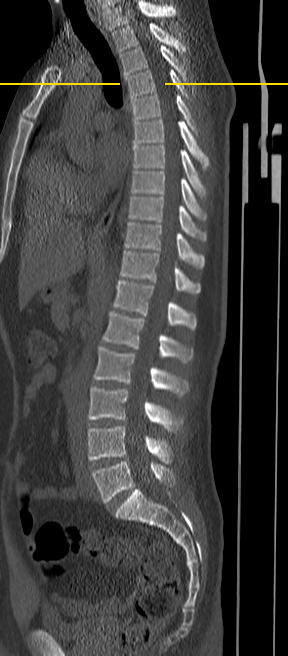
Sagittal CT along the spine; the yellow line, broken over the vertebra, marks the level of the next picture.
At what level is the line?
Level: T4.
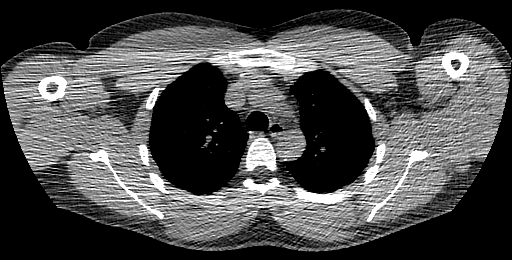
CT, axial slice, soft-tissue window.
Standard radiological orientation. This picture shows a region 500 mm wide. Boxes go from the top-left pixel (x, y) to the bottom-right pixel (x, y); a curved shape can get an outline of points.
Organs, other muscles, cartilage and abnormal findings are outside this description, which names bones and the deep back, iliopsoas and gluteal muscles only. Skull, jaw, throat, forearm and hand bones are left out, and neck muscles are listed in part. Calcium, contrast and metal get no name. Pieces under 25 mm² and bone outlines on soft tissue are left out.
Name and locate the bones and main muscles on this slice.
| Structure | Location |
|---|---|
| T4 vertebra | (246, 138) to (276, 170) and (244, 181) to (277, 192) |
| left 2nd rib | (365, 101) to (374, 120) |
| left 3rd rib | (377, 145) to (384, 163) |
| left 4th rib | (365, 167) to (376, 183) |
| left 5th rib | (294, 188) to (342, 202) |
| right 2nd rib | (146, 88) to (157, 109) |
| right 3rd rib | (140, 145) to (148, 164) |
| right 4th rib | (151, 175) to (166, 192) |
| right 5th rib | (199, 193) to (225, 202) |
| sternum | (228, 48) to (296, 69) |
| left humerus | (442, 51) to (468, 77) |
| right humerus | (38, 76) to (66, 100) |
| left scapula | outline (415, 150) (425, 152) (426, 156) (409, 166) (398, 188) (368, 219) (373, 208) (385, 199) (399, 182) (406, 170) (410, 155) |
| right scapula | outline (100, 150) (105, 151) (111, 167) (123, 184) (147, 206) (159, 211) (161, 217) (129, 194) (105, 163) (90, 157) (91, 153) |
| left deep back muscles | (269, 188) to (299, 215) |
| right deep back muscles | (226, 188) to (259, 215) |